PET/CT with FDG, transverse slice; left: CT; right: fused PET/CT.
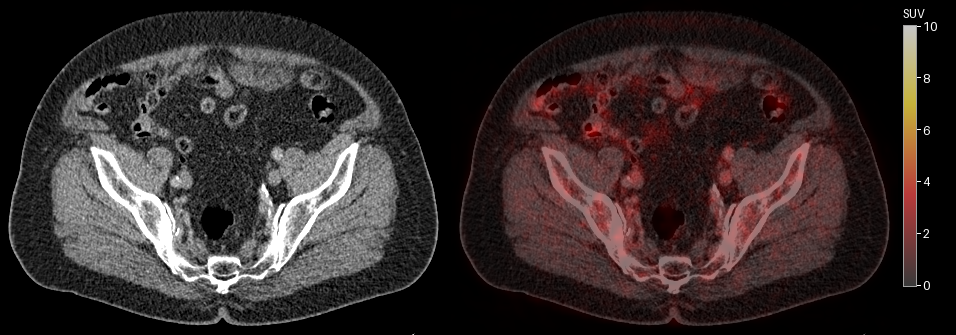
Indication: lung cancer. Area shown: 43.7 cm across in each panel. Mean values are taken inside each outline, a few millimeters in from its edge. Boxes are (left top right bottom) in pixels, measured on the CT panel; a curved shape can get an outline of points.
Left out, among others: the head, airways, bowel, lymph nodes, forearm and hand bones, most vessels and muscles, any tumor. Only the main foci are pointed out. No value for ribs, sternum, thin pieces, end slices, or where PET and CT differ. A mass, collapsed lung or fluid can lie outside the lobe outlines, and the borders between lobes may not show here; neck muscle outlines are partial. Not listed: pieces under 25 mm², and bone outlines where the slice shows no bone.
The slice passes through the pelvis.
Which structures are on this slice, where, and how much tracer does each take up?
| Structure | Location | Uptake |
|---|---|---|
| left iliac artery | (271 148 281 161) | - |
| right iliac artery | (170 176 179 186) | - |
| left iliac vein | (268 170 281 184) | - |
| right iliac vein | (180 171 190 187) | - |
| left gluteus maximus | (267 231 383 295) | SUVmean about 0.7 |
| right gluteus maximus | (59 227 184 295) | SUVmean about 0.8 |
| left gluteus medius | (314 157 392 238) | SUVmean about 1.0 |
| right gluteus medius | (53 160 136 236) | SUVmean about 0.9 |
| left gluteus minimus | outline 362,150 375,153 378,161 360,195 346,206 322,215 322,211 343,196 350,186 354,159 | SUVmean about 1.0 |
| right gluteus minimus | outline 76,153 89,157 98,181 129,211 130,218 114,212 88,192 74,164 | SUVmean about 1.0 |
| left iliopsoas | (279 133 350 192) | SUVmean about 0.9 |
| right iliopsoas | (93 136 170 190) | SUVmean about 1.0 |
| left ilium | outline 353,143 358,147 349,186 318,213 286,263 277,269 277,234 285,207 294,197 323,182 333,170 337,157 | SUVmean about 1.6 |
| right ilium | outline 93,147 112,154 119,169 134,185 158,197 170,222 170,259 164,261 131,211 100,182 91,152 | SUVmean about 1.5 |
| sacrum | outline 279,210 276,267 271,267 263,278 240,276 227,287 227,292 222,293 209,278 199,276 188,281 171,267 173,254 183,257 193,267 204,267 214,256 236,257 242,267 253,267 273,239 271,227 and (168 211 175 230) | SUVmean about 1.1 |